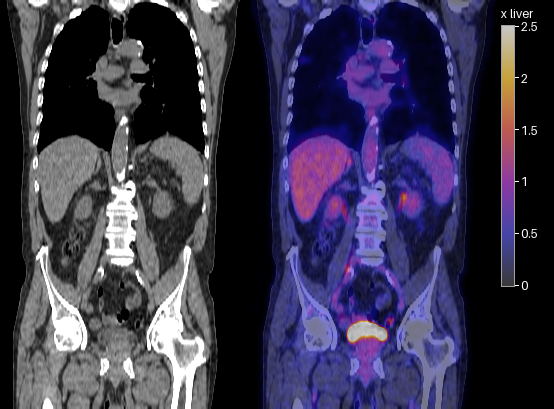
PET/CT with FDG, coronal slice; CT on the left, PET fused with CT on the right.
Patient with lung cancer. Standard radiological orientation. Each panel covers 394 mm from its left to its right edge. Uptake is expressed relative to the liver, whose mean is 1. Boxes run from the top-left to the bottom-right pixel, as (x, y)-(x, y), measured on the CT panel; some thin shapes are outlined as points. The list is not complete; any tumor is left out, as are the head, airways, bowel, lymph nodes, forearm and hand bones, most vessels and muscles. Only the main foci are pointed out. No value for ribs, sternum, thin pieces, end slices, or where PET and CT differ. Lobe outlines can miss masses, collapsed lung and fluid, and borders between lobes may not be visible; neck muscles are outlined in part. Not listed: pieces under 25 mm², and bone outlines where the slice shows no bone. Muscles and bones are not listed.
The plane lies in the middle of the trunk.
[{"structure": "left adrenal", "location": "(141, 156)-(145, 161)"}, {"structure": "right adrenal", "location": "(95, 153)-(101, 171)"}, {"structure": "bladder", "location": "(97, 325)-(135, 342)", "uptake": "peak above the display maximum of 2.5 x liver"}, {"structure": "left kidney", "location": "(152, 190)-(173, 218) and (163, 178)-(166, 183)", "uptake": "about 0.9 x liver"}, {"structure": "right kidney", "location": "(73, 197)-(91, 221)", "uptake": "about 1.1 x liver"}, {"structure": "liver", "location": "(39, 134)-(98, 224)", "uptake": "here 1.1 times the whole liver's mean"}, {"structure": "lower lobe of the left lung", "location": "(134, 81)-(204, 152)", "uptake": "about 0.2 x liver"}, {"structure": "lower lobe of the right lung", "location": "(38, 94)-(114, 152)", "uptake": "about 0.2 x liver"}, {"structure": "middle lobe of the right lung", "location": "(42, 72)-(96, 108)", "uptake": "about 0.2 x liver"}, {"structure": "upper lobe of the left lung", "location": "(127, 3)-(197, 96)", "uptake": "about 0.2 x liver"}, {"structure": "upper lobe of the right lung", "location": "(46, 6)-(109, 74)", "uptake": "about 0.2 x liver"}, {"structure": "spleen", "location": "(150, 134)-(203, 205)", "uptake": "about 0.7 x liver"}, {"structure": "left atrium", "location": "(105, 91)-(129, 105)", "uptake": "about 0.8 x liver"}, {"structure": "aorta", "location": "(112, 116)-(128, 177) and (120, 41)-(141, 55)", "uptake": "about 0.8 x liver"}, {"structure": "left iliac artery", "location": "outline (135, 272) (142, 272) (144, 275) (145, 280) (147, 281) (151, 290) (151, 299) (149, 299) (148, 293) (146, 292) (146, 287) (143, 286) (140, 280) (138, 280)"}, {"structure": "right iliac artery", "location": "(92, 269)-(103, 283) and (83, 287)-(89, 299)"}, {"structure": "left iliac vein", "location": "(125, 265)-(134, 274) and (148, 300)-(153, 311)"}, {"structure": "right common iliac vein", "location": "(100, 256)-(105, 268)"}, {"structure": "right iliac vein", "location": "(81, 300)-(85, 308)"}, {"structure": "pulmonary artery", "location": "(100, 66)-(122, 80) and (131, 59)-(145, 74)", "uptake": "about 0.8 x liver"}]